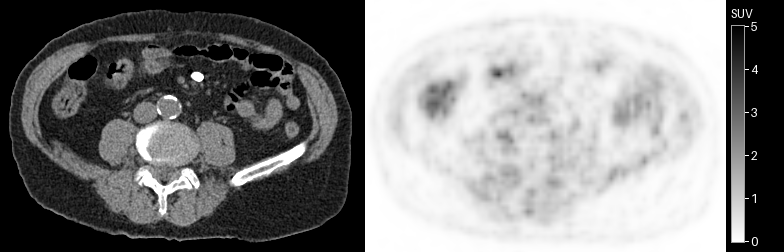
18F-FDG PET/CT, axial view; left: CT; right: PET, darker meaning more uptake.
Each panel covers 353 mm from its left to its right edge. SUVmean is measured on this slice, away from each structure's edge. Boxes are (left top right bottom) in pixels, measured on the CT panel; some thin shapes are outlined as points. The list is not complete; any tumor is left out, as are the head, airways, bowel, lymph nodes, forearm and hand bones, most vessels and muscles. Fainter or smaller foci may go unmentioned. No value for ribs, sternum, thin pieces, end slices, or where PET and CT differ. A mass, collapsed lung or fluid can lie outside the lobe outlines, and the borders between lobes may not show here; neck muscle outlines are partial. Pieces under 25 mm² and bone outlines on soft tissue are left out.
Level of the iliac crests.
Aorta (156 95 180 116): SUVmean 1.4. The inferior vena cava is at (133 101 157 122), SUVmean 1.2. The left deep back muscles are at (172 181 225 224), SUVmean 0.9. Right deep back muscles (98 175 154 221): SUVmean 1.0. Left psoas, (198 123 232 164), SUVmean 0.8. Right psoas (101 120 134 160): SUVmean 0.8. Left ilium outline 303,141 306,141 305,151 288,164 243,184 230,185 236,172 277,157: SUVmean 1.2. Vertebrae (parts of two levels) at (136 126 155 159) and (135 168 146 179) and (181 169 199 187) and outline 146,174 151,175 161,186 171,185 172,181 185,177 191,187 167,193 166,208 161,213 158,201 160,195 148,185 140,184 141,178.